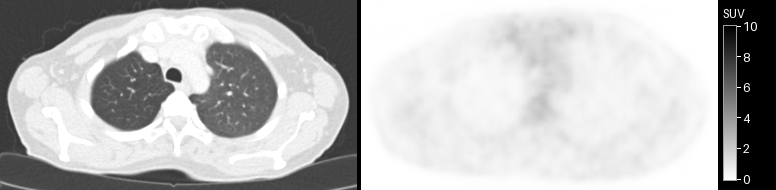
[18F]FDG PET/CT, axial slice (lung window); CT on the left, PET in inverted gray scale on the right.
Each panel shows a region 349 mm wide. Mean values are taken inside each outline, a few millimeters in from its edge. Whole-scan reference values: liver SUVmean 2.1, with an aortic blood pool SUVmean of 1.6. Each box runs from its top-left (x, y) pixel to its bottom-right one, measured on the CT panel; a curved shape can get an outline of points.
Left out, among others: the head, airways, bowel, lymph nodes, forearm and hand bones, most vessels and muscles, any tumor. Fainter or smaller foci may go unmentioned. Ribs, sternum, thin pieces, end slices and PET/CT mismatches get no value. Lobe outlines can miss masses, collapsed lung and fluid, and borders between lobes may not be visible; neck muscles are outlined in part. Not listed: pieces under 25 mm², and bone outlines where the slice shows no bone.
Chest.
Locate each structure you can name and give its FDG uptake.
Outlined structures:
Left lower lobe: (214, 133) to (229, 137)
Left upper lobe: (188, 42) to (277, 137); SUVmean 0.5, well below the liver
Right upper lobe: (91, 51) to (173, 130); SUVmean 0.4, well below the liver
Aorta: (185, 61) to (203, 80)
Left deep back muscles: (182, 138) to (207, 157); SUVmean 0.7
Right deep back muscles: (147, 136) to (172, 154); SUVmean 0.7
Left clavicle: (194, 27) to (208, 40)
Right clavicle: (141, 22) to (163, 41); SUVmean 1.9
Left scapula: outline (310, 112) (313, 117) (304, 120) (296, 135) (284, 146) (281, 152) (283, 166) (275, 168) (274, 160) (265, 155) (236, 158) (243, 154) (275, 151) (296, 131) (300, 115)
Right scapula: outline (46, 107) (58, 110) (71, 135) (93, 145) (72, 142) (67, 147) (68, 159) (61, 159) (58, 126) (42, 112); SUVmean 0.9
Sternum: (161, 16) to (204, 33)
Vertebrae (parts of two levels): (164, 91) to (192, 115) and (164, 121) to (173, 129) and (182, 121) to (209, 143) and (145, 128) to (164, 141) and (173, 138) to (181, 154); SUVmean 1.9
Right ribs: (117, 39) to (136, 58) and (88, 61) to (103, 81) and (82, 101) to (92, 117) and outline (163, 115) (162, 121) (143, 137) (122, 140) (107, 134) (107, 131) (130, 133) (142, 130)
Left ribs: (221, 30) to (233, 43) and (250, 42) to (266, 60) and (279, 84) to (284, 97) and (192, 112) to (204, 130) and (256, 118) to (277, 138)